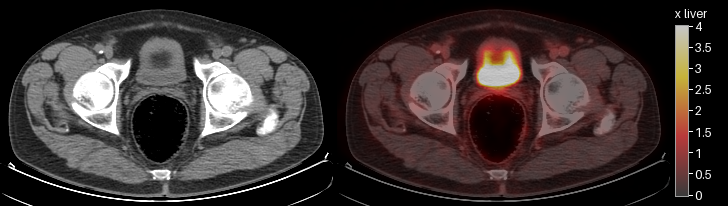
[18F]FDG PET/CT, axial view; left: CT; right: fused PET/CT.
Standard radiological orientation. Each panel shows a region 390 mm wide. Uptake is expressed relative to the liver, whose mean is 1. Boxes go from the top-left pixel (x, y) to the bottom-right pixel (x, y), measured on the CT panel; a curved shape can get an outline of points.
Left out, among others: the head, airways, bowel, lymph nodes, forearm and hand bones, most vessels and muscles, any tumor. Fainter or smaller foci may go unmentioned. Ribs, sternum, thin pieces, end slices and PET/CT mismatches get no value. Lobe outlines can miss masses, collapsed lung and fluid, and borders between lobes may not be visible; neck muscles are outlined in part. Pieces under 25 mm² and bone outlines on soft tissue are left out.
Pelvis.
The urinary bladder is at (136, 42) to (185, 85), peak above 4 times the liver's mean, the top of the scale. The left femoral artery is at (222, 46) to (232, 56). Right femoral artery at (94, 44) to (103, 53). Left external iliac or femoral vein: (212, 49) to (221, 59). Right external iliac or femoral vein at (104, 47) to (112, 58). Left gluteus maximus, (183, 127) to (297, 179), mean uptake 0.2 times the liver's. Right gluteus maximus (41, 132) to (141, 182): mean uptake 0.2 times the liver's. Right gluteus medius, (26, 90) to (57, 129), mean uptake 0.3 times the liver's. Right gluteus minimus at (51, 95) to (70, 119). Left iliopsoas (230, 50) to (268, 72): mean uptake 0.3 times the liver's. Right iliopsoas, (58, 47) to (96, 67), mean uptake 0.3 times the liver's. The left ilium, acetabulum and superior pubic ramus are at (195, 62) to (245, 136), mean uptake 0.3 times the liver's. The right ilium and acetabulum are at (75, 62) to (129, 134), mean uptake 0.3 times the liver's. Coccyx or lowest sacrum at (146, 169) to (176, 178). Left femur (208, 73) to (253, 113) and (260, 112) to (276, 133): mean uptake 0.1 times the liver's. The right femur is at (72, 72) to (112, 110), mean uptake 0.2 times the liver's.